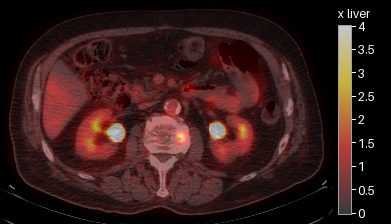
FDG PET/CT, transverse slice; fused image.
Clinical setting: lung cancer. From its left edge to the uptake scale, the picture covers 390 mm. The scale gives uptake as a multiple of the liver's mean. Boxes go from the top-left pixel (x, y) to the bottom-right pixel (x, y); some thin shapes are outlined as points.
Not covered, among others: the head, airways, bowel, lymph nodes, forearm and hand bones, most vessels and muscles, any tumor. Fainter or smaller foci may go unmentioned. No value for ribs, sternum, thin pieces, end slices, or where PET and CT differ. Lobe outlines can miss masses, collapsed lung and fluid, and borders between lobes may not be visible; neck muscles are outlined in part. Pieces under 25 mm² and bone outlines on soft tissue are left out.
The slice passes through the abdomen.
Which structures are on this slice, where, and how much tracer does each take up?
Left kidney, (208, 115) to (252, 162), mean uptake 1.5 times the liver's. The right kidney is at (75, 109) to (118, 158), mean uptake 1.4 times the liver's. Liver (42, 60) to (88, 139): mean uptake on this slice 0.9 times the whole liver's mean. The pancreas is at (138, 77) to (161, 98), mean uptake 0.5 times the liver's. Aorta at (163, 99) to (179, 114). Inferior vena cava at (139, 102) to (153, 108). The left deep back muscles are at (169, 169) to (219, 202), mean uptake 0.4 times the liver's. Right deep back muscles, (103, 169) to (156, 199), mean uptake 0.5 times the liver's. Left psoas: (190, 130) to (201, 160). Right psoas at (126, 129) to (136, 158). The vertebra is at (143, 121) to (187, 153) and outline (150, 157) (162, 164) (168, 160) (174, 160) (164, 176) (164, 188) (167, 192) (165, 196) (157, 194) (160, 188) (160, 176) (157, 168) (151, 164), mean uptake 0.8 times the liver's away from the focus. Right ribs at (42, 141) to (52, 160) and (78, 173) to (92, 178). Left ribs at (279, 138) to (286, 152) and (241, 173) to (255, 180).
Increased uptake in or close to the left kidney lies at (209, 121) to (226, 139) and (239, 125) to (246, 137); brightest of these: peak above 4 times the liver's mean, the top of the scale. Increased uptake in or close to the right kidney lies at (87, 140) to (93, 147), (92, 119) to (100, 132) and (104, 123) to (125, 141); brightest of these: peak above 4 times the liver's mean, the top of the scale.
A focus of increased uptake lies in the spine, at (177, 133) to (183, 140); peak uptake 2.8 times the liver's mean.